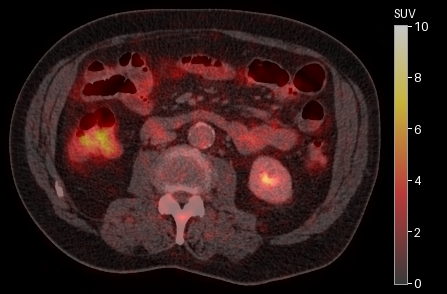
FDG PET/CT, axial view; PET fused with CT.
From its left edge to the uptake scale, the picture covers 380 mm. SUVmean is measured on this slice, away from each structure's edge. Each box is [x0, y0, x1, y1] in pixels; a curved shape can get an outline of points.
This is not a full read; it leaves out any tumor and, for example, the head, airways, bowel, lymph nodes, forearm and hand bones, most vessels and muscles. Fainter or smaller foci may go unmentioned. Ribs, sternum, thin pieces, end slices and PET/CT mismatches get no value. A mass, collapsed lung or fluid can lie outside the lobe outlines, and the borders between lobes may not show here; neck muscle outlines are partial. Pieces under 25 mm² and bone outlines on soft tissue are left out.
The slice passes through the abdomen.
| Structure | Location | Uptake |
|---|---|---|
| left kidney | [249, 156, 291, 202] | SUVmean about 2.9 |
| aorta | [187, 122, 214, 147] | SUVmean about 1.9 |
| inferior vena cava | [151, 131, 174, 144] | - |
| left deep back muscles | [187, 211, 251, 256] | SUVmean about 0.7 |
| right deep back muscles | [106, 210, 173, 250] | SUVmean about 0.7 |
| left psoas | [215, 160, 234, 204] | SUVmean about 0.9 |
| right psoas | [131, 151, 154, 196] | SUVmean about 0.8 |
| vertebrae (parts of two levels) | [170, 148, 203, 163] and [165, 185, 197, 192] and [158, 195, 169, 212] and [190, 198, 204, 215] and [165, 201, 198, 243] | SUVmean about 1.9 |
| right rib | [55, 182, 62, 195] | - |
Increased uptake in or close to the left kidney lies at [260, 173, 275, 186]; peak SUV 6.0 in this picture.
There is also increased uptake at [79, 128, 116, 155] (peak SUV 6.8 in this picture), outside the named organs.